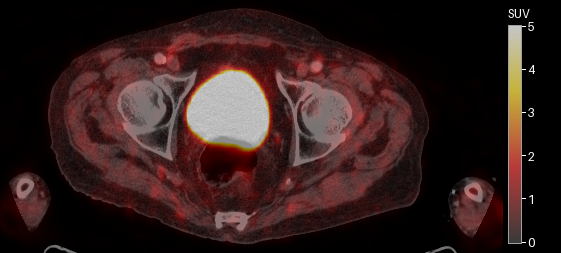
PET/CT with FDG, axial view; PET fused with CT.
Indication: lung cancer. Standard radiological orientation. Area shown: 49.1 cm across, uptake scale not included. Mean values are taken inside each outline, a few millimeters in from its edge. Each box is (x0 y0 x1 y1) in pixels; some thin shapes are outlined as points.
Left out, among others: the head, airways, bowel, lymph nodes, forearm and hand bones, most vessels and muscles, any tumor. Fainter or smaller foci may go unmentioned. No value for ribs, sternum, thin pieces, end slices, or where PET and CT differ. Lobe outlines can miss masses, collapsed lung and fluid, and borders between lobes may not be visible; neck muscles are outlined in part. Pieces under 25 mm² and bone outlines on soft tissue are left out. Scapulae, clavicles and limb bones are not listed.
The slice passes through the pelvis.
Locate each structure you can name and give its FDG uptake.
Left iliac or femoral artery at (311 61 322 71). Right iliac or femoral artery: (154 53 165 63). Left iliac or femoral vein at (297 63 308 77). Right iliac or femoral vein: (166 56 179 71). The left gluteus maximus is at outline 375,166 382,166 382,174 359,196 277,222 266,223 261,219 281,201 331,176, SUVmean 0.7. Right gluteus maximus outline 94,152 116,158 153,176 190,201 202,213 202,220 194,222 142,192 106,179 89,159 89,153: SUVmean 0.7. The left gluteus medius is at (357 120 401 166), SUVmean 0.5. Right gluteus medius, (66 100 105 151), SUVmean 0.7. Left gluteus minimus outline 374,109 381,112 381,119 374,131 353,152 345,152 346,146 362,129 369,113: SUVmean 0.7. The right gluteus minimus is at outline 95,93 108,119 128,136 128,142 115,140 98,128 91,112 91,100, SUVmean 0.7. Left iliopsoas, (326 69 368 88), SUVmean 0.7. The right iliopsoas is at (111 56 151 74), SUVmean 0.5. Left hip bone, (275 72 344 165), SUVmean 0.3. Right hip bone, (126 72 196 160), SUVmean 0.2. Sacrum, (215 212 250 229), SUVmean 0.5.
There is increased uptake at (187 71 268 148) (peak above SUV 5, the top of the scale).